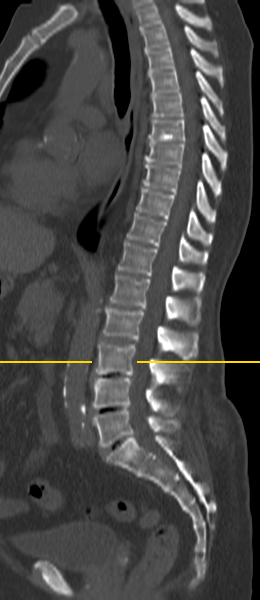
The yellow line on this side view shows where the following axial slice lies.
Level: L3.
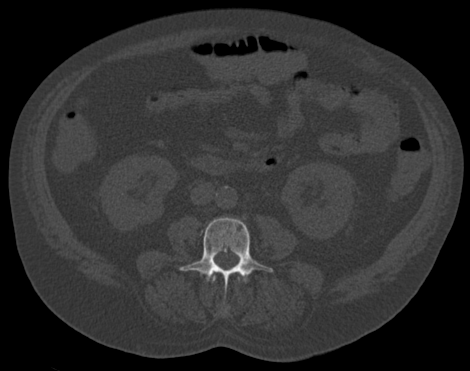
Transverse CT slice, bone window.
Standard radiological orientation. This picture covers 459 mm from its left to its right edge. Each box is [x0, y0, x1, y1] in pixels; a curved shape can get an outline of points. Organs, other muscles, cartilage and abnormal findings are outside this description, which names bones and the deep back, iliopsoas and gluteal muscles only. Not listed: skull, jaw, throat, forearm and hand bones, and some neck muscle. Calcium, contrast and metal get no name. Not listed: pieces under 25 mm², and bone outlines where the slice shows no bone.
| Structure | Location |
|---|---|
| L3 vertebra | outline 220,217 242,222 248,230 249,256 273,270 254,269 246,275 232,272 226,279 225,292 222,273 210,273 207,278 206,273 197,269 180,269 203,258 204,231 210,222 |
| left deep back muscles | [232, 276, 300, 326] |
| right deep back muscles | [149, 274, 220, 321] |
| left psoas | [258, 216, 293, 256] |
| right psoas | [169, 216, 199, 252] |